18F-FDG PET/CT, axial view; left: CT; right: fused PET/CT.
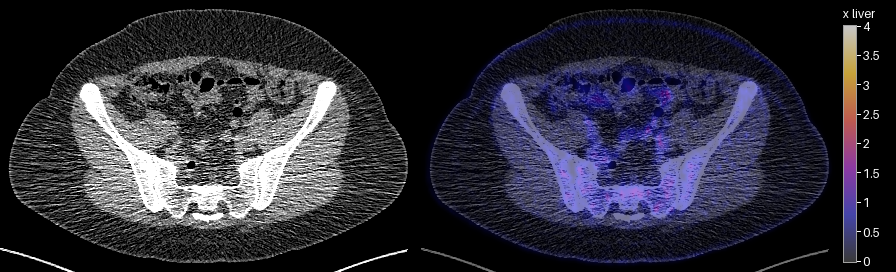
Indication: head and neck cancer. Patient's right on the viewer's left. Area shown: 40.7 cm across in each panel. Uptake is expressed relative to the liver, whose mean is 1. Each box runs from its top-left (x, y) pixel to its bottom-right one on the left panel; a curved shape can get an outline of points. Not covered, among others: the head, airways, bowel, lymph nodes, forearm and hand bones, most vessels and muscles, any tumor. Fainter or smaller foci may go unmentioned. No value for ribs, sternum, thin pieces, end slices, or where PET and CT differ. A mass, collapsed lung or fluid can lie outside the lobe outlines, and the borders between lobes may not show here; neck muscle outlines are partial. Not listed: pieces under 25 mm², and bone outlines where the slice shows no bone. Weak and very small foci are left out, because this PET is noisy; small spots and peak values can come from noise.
Pelvic level.
[{"structure": "right iliac artery", "location": "(170, 120) to (175, 127)"}, {"structure": "left iliac vein", "location": "(239, 136) to (253, 150)"}, {"structure": "right iliac vein", "location": "(170, 128) to (176, 138)"}, {"structure": "right deep back muscles", "location": "(180, 217) to (201, 225)"}, {"structure": "left gluteus maximus", "location": "outline (330, 169) (338, 169) (340, 184) (329, 198) (286, 218) (260, 221) (279, 200) (320, 179)", "uptake": "mean uptake 0.3 times the liver's"}, {"structure": "right gluteus maximus", "location": "outline (85, 171) (95, 173) (111, 193) (129, 199) (159, 217) (161, 224) (137, 221) (94, 198) (83, 181)", "uptake": "mean uptake 0.3 times the liver's"}, {"structure": "left gluteus medius", "location": "(282, 102) to (347, 187)", "uptake": "mean uptake 0.3 times the liver's"}, {"structure": "right gluteus medius", "location": "(71, 112) to (136, 193)", "uptake": "mean uptake 0.3 times the liver's"}, {"structure": "left iliopsoas", "location": "(247, 92) to (315, 147)", "uptake": "mean uptake 0.3 times the liver's"}, {"structure": "right iliopsoas", "location": "(106, 103) to (172, 148)", "uptake": "mean uptake 0.3 times the liver's"}, {"structure": "left ilium", "location": "outline (325, 80) (335, 86) (327, 108) (287, 158) (270, 202) (257, 209) (259, 159) (302, 127) (314, 110) (317, 86)", "uptake": "mean uptake 0.7 times the liver's"}, {"structure": "right ilium", "location": "outline (89, 82) (99, 88) (107, 115) (119, 133) (154, 158) (154, 188) (161, 207) (159, 210) (151, 210) (144, 203) (126, 154) (88, 110) (80, 93) (84, 84)", "uptake": "mean uptake 0.6 times the liver's"}, {"structure": "sacrum", "location": "(154, 159) to (258, 221)", "uptake": "mean uptake 0.9 times the liver's"}]